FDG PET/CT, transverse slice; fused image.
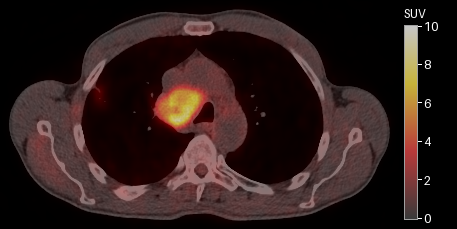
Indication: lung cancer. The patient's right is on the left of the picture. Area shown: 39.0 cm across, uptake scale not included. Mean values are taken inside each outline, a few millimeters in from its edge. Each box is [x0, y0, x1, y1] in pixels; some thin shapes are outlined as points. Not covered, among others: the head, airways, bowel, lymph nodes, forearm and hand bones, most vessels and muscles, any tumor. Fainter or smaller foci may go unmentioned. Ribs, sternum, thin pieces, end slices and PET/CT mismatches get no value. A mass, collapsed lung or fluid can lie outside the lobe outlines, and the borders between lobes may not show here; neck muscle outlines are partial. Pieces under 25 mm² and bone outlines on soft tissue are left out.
Thoracic level.
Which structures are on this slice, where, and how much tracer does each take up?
| Structure | Location | Uptake |
|---|---|---|
| left lower lobe | [227, 149, 309, 182] | SUVmean about 0.4 |
| left upper lobe | [197, 32, 321, 159] | SUVmean about 0.3 |
| right upper lobe | [82, 37, 196, 184] | SUVmean about 0.5 |
| aorta | [211, 104, 247, 151] and [188, 58, 227, 94] | SUVmean about 1.1 |
| left deep back muscles | [204, 185, 240, 204] | SUVmean about 0.8 |
| right deep back muscles | [162, 185, 195, 204] | SUVmean about 1.0 |
| left scapula | outline 354,128 361,132 360,141 348,148 341,167 316,188 313,205 302,207 301,204 310,199 314,186 331,175 341,162 348,143 348,135 | - |
| right scapula | outline 40,121 47,121 50,124 55,155 68,174 81,184 85,194 93,200 92,203 80,200 80,188 56,161 50,139 38,131 37,124 | - |
| sternum | [184, 21, 213, 35] | - |
| vertebrae (parts of two levels) | [201, 135, 213, 148] and outline 196,137 201,138 199,148 209,152 210,146 215,151 215,168 235,183 233,190 215,180 187,180 173,190 168,188 168,181 183,174 187,168 184,152 and [197, 185, 204, 199] | SUVmean about 1.3 |
| right ribs | [84, 61, 104, 90] and [74, 124, 84, 150] and [176, 157, 183, 169] and [90, 165, 106, 182] and [116, 185, 146, 199] | - |
| left ribs | [293, 54, 323, 99] and [318, 134, 327, 160] and outline 220,156 238,174 267,186 269,193 247,190 237,184 218,167 and [287, 174, 307, 190] | - |
A focus of increased uptake lies in the chest, right of the midline, next to the right upper lobe and the aorta, at [154, 85, 206, 129]; peak SUV 9.0 in this picture.